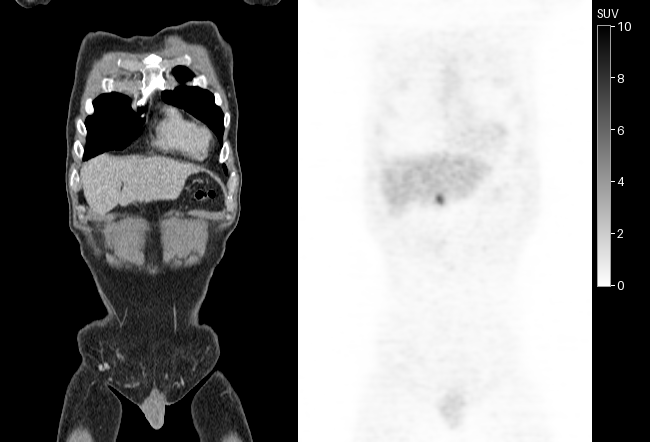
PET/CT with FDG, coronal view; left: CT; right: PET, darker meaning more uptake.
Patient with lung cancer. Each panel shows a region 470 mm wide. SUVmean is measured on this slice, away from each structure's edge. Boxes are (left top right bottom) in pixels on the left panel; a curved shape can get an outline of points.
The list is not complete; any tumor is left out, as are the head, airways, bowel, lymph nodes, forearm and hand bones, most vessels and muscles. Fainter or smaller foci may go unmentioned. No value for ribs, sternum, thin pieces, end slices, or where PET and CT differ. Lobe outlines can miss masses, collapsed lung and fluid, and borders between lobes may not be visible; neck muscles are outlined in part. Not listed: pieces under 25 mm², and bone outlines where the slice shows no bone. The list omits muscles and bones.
The plane lies in the front part of the trunk.
[{"structure": "liver", "location": "(81 154 197 213)", "uptake": "SUVmean 2.0 away from the focus"}, {"structure": "right middle lobe", "location": "(85 101 143 158)", "uptake": "SUVmean 0.3"}, {"structure": "left upper lobe", "location": "(163 88 223 143) and (174 67 190 80) and (224 167 225 171)", "uptake": "SUVmean 0.3"}, {"structure": "right upper lobe", "location": "(97 94 127 106)"}, {"structure": "myocardium", "location": "(198 127 210 143)"}, {"structure": "right ventricle", "location": "(158 109 204 158)", "uptake": "SUVmean 1.0"}]
A focus of increased uptake lies at the edge of the liver, at (138 195 144 203); peak SUV 6.2 in this picture.